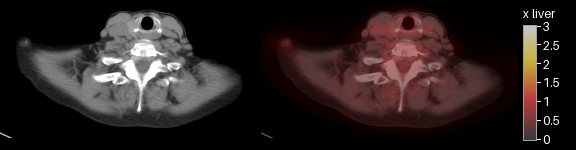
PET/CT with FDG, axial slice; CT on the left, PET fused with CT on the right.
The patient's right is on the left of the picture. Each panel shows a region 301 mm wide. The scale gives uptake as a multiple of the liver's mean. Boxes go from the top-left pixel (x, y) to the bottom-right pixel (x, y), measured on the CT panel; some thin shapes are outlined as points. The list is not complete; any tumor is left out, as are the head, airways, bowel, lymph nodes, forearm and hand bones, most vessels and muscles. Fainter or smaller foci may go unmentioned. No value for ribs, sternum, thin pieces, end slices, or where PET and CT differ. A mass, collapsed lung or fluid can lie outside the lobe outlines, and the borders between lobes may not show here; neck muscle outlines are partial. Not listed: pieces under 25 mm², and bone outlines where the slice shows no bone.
The slice passes through the thoracic inlet.
[{"structure": "right thyroid lobe", "location": "(128, 23) to (133, 34)"}, {"structure": "left deep back muscles", "location": "(145, 82) to (165, 105)", "uptake": "mean uptake 0.4 times the liver's"}, {"structure": "right deep back muscles", "location": "(116, 83) to (136, 104)", "uptake": "mean uptake 0.5 times the liver's"}, {"structure": "vertebrae (parts of three levels)", "location": "(131, 43) to (166, 56) and outline (127, 61) (131, 61) (140, 74) (147, 72) (154, 62) (168, 65) (170, 70) (158, 71) (148, 79) (140, 96) (137, 81) (129, 77) (120, 66) and (113, 75) to (127, 84) and (159, 79) to (168, 85) and (138, 100) to (140, 110)", "uptake": "mean uptake 0.5 times the liver's"}, {"structure": "right ribs", "location": "(101, 54) to (128, 64) and (95, 72) to (120, 81)"}, {"structure": "left ribs", "location": "(167, 60) to (183, 69) and (166, 77) to (175, 81)"}]